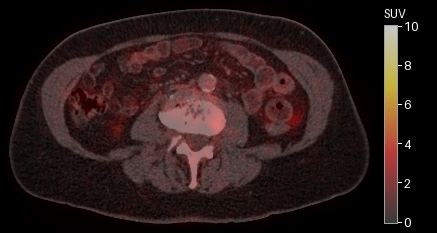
[18F]FDG PET/CT, axial view; fused image.
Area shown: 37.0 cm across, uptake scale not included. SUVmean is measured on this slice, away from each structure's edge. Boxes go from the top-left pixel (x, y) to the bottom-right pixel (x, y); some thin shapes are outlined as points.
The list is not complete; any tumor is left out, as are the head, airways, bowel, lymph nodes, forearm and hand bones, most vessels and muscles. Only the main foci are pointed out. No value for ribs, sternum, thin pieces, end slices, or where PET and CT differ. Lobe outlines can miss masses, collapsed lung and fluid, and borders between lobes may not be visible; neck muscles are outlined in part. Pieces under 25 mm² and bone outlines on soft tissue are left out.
Abdominal level.
| Structure | Location | Uptake |
|---|---|---|
| aorta | (198, 74) to (215, 91) | mean SUV 1.6 |
| left paraspinal muscles | (201, 154) to (257, 191) | mean SUV 0.7 |
| right paraspinal muscles | (126, 151) to (188, 190) | mean SUV 0.6 |
| left psoas muscle | (226, 103) to (246, 144) | mean SUV 0.8 |
| right psoas muscle | (130, 103) to (158, 139) | mean SUV 0.7 |
| vertebrae (parts of two levels) | (159, 108) to (225, 134) and (167, 137) to (180, 150) and outline (181, 145) (188, 146) (193, 152) (211, 148) (209, 149) (211, 157) (202, 156) (195, 165) (194, 187) (190, 187) (192, 169) (189, 158) (185, 153) (176, 151) | - |